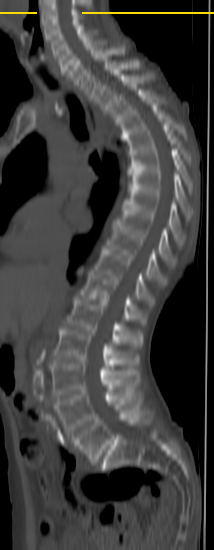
The yellow line on this side view shows where the following axial slice lies.
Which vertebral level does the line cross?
Level: C3.
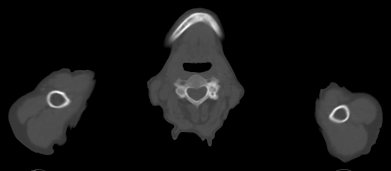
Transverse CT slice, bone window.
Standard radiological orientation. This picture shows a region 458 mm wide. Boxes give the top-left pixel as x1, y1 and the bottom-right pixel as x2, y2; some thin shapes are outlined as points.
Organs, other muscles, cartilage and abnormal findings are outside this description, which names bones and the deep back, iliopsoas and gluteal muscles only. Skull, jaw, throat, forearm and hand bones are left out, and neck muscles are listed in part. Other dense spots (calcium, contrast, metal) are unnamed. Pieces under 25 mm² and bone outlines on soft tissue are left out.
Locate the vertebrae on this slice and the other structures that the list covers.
[{"structure": "C3 vertebra", "location": "x1=174 y1=74 x2=218 y2=106"}, {"structure": "left humerus", "location": "x1=329 y1=104 x2=350 y2=123"}, {"structure": "right humerus", "location": "x1=45 y1=90 x2=69 y2=108"}]